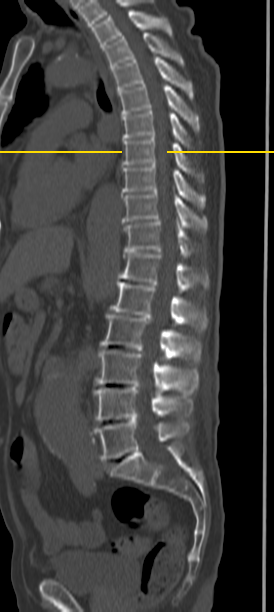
The yellow line on this side view shows where the following axial slice lies.
The line crosses the T8 vertebral body.
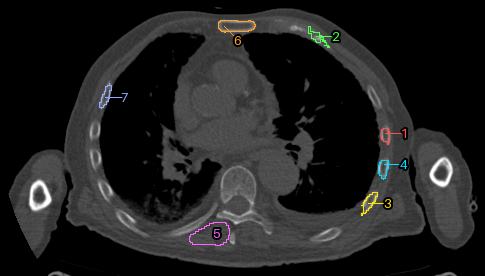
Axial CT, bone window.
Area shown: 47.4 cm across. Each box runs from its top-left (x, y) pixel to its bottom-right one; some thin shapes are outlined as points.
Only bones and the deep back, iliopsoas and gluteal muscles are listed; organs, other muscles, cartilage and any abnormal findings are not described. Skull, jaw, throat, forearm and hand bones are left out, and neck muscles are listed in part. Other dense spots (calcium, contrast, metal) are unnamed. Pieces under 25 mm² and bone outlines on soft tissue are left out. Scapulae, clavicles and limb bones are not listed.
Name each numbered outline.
1: left 5th rib
2: left 3rd rib
3: left 7th rib
4: left 6th rib
5: right deep back muscles
6: sternum
7: right 4th rib
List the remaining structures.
Part of T7: (230, 233) to (234, 244)
T8 vertebra: (216, 166) to (272, 233)
Left 4th rib: (369, 86) to (380, 108)
Left 8th rib: (310, 228) to (340, 241)
Right 5th rib: (90, 123) to (100, 139)
Right 6th rib: (90, 149) to (100, 170)
Right 7th rib: (99, 180) to (112, 202)
Right 8th rib: (116, 209) to (148, 236)
Right 9th rib: (172, 203) to (217, 235)
Left deep back muscles: (239, 225) to (291, 247)